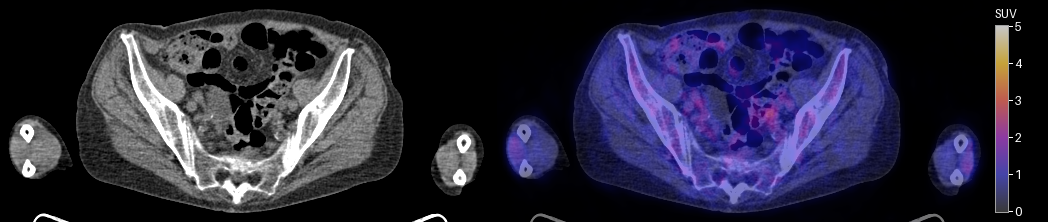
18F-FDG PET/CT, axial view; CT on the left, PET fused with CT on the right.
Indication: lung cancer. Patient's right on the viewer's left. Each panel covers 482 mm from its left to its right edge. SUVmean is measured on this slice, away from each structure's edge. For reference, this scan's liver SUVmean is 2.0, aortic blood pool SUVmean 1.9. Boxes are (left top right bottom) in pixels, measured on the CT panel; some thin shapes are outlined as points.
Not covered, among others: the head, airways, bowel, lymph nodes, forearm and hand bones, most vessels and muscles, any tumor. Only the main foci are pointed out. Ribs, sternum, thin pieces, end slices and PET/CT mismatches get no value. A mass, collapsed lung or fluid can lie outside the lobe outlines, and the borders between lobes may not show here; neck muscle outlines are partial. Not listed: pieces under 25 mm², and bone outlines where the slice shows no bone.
The slice passes through the pelvis.
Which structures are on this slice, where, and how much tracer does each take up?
The left iliac artery is at (290 99 297 108). The right iliac artery is at (194 92 202 100). Left iliac vein at (287 101 294 109). Right iliac vein: (186 101 196 111). Right deep back muscles: (209 187 229 200). The left gluteus maximus is at outline 367,126 373,130 373,145 359,162 320,175 293,191 281,192 284,184 321,155 353,138, SUVmean about 0.7. The right gluteus maximus is at outline 109,122 116,122 133,138 156,149 179,167 191,179 196,194 183,191 162,175 124,157 110,141 107,134, SUVmean about 0.7. Left gluteus medius outline 369,67 376,70 382,87 379,111 368,125 338,138 325,148 318,148 327,133 363,97: SUVmean about 0.7. Right gluteus medius, outline 104,61 111,62 112,85 120,97 159,135 160,141 149,140 133,131 109,114 98,101 95,79 98,67, SUVmean about 0.8. Left gluteus minimus outline 357,58 368,62 362,88 348,109 331,123 331,116 351,85 352,64: SUVmean about 0.9. Right gluteus minimus outline 118,47 123,49 129,83 145,109 146,118 135,109 118,85 113,69: SUVmean about 0.9. The left iliopsoas is at outline 340,49 342,51 323,88 305,103 298,100 292,92 292,84 297,79 317,78, SUVmean about 0.9. Right iliopsoas, (144 61 185 100), SUVmean about 0.9. Left ilium outline 347,49 353,49 353,52 342,100 322,131 286,174 284,167 289,155 289,141 297,132 301,110 326,88 341,53: SUVmean about 1.2. Right ilium outline 121,33 131,33 149,81 180,112 188,139 186,168 167,145 133,88 129,53: SUVmean about 1.3. Sacrum, outline 187,127 207,155 218,158 237,156 250,163 271,158 288,141 285,166 280,163 285,172 277,181 273,194 247,189 235,203 234,196 222,186 198,188 190,168 192,156 189,154, SUVmean about 1.1.